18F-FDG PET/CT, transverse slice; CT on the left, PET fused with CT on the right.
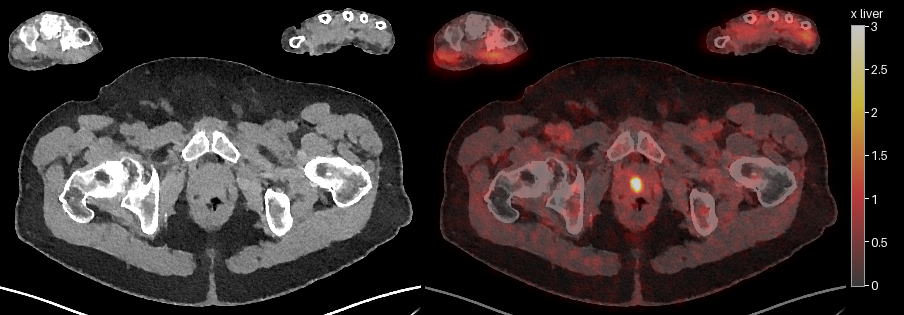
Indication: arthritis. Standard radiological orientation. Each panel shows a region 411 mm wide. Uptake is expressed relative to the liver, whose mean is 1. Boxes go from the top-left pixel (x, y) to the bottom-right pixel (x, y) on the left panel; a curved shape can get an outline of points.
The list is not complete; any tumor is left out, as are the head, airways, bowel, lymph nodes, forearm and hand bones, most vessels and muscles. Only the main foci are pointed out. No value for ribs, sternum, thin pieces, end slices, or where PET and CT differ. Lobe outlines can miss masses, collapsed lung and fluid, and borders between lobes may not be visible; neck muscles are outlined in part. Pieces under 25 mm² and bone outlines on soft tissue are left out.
Pelvic level.
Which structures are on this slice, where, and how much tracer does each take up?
Left femoral artery: (288, 123) to (297, 131). Right femoral artery at (121, 124) to (130, 134). Left femoral vein: (274, 123) to (280, 129). Right femoral vein at (131, 123) to (146, 134). The left gluteus maximus is at (231, 209) to (366, 272), mean uptake 0.3 times the liver's. Right gluteus maximus, outline (53, 216) (74, 224) (118, 227) (150, 246) (187, 256) (189, 271) (184, 274) (151, 271) (103, 249) (71, 242) (54, 231) (51, 226), mean uptake 0.3 times the liver's. The left iliopsoas is at (302, 133) to (329, 152), mean uptake 0.2 times the liver's. Right iliopsoas, (87, 136) to (115, 158), mean uptake 0.4 times the liver's. The left ischium is at (265, 188) to (293, 236), mean uptake 0.4 times the liver's. Left pubic bone (212, 129) to (239, 164): mean uptake 0.5 times the liver's. Right acetabulum and ischium, (120, 171) to (158, 234), mean uptake 0.4 times the liver's. Right pubic bone, (182, 131) to (208, 161), mean uptake 0.5 times the liver's. Left femur (305, 157) to (371, 207): mean uptake 0.2 times the liver's. Right femur, (59, 157) to (141, 222), mean uptake 0.2 times the liver's.
There is also increased uptake at (206, 178) to (215, 191) (peak above 3 times the liver's mean, the top of the scale).